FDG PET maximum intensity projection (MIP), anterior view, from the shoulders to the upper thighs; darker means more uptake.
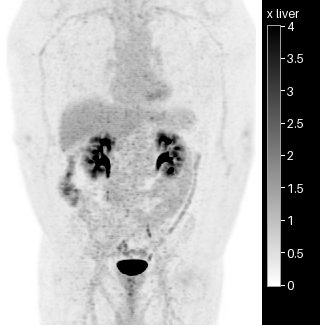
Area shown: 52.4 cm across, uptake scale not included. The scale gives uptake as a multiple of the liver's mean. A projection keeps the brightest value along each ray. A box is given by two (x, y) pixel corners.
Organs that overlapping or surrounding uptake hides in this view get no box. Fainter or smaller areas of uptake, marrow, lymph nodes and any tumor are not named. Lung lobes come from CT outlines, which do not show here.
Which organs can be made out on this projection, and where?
| Structure | Location | Uptake |
|---|---|---|
| heart | (107, 63)-(176, 112) | peak uptake 2.1 times the liver's mean |
| liver | (59, 97)-(155, 156) | projected value about 1.3 x the liver's mean |
| spleen | (155, 106)-(198, 135) | projected value about 0.9 x the liver's mean |
| left kidney | (151, 128)-(188, 182) | peak above 4 times the liver's mean, the top of the scale |
| right kidney | (78, 129)-(118, 181) | peak above 4 times the liver's mean, the top of the scale |
| urinary bladder | (115, 254)-(148, 278) | peak above 4 times the liver's mean, the top of the scale |
Further areas of uptake project over the abdomen or pelvis at (62, 185)-(73, 196) and (65, 170)-(72, 180); brightest of these: peak uptake 3.2 times the liver's mean.